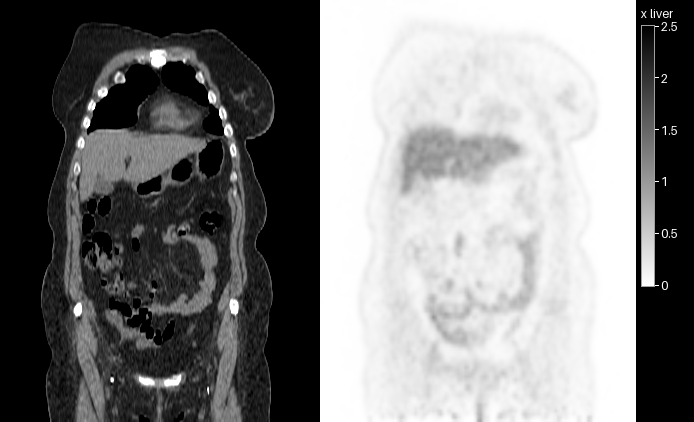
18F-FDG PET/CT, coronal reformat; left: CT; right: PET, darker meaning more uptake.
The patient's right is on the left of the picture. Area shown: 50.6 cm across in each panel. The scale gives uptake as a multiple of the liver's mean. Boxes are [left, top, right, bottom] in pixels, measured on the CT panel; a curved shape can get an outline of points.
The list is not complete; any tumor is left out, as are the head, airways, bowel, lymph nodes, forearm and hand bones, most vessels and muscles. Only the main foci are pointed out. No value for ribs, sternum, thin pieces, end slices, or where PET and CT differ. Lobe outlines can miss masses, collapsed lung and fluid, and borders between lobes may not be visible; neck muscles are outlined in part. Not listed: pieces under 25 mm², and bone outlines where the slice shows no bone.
The plane lies in the front part of the trunk.
Gallbladder [94, 178, 113, 193]: mean uptake 0.5 times the liver's. Liver [79, 128, 205, 199]: mean uptake on this slice 0.9 times the whole liver's mean. Right middle lobe [88, 88, 149, 130]: mean uptake 0.2 times the liver's. Left upper lobe [162, 63, 208, 102] and [203, 103, 223, 133]: mean uptake 0.1 times the liver's. Right upper lobe at [115, 66, 157, 90]. The stomach is at outline 213,138 219,141 223,147 223,162 220,171 215,177 199,177 198,174 193,174 184,183 166,183 161,193 153,193 152,196 139,196 136,193 134,190 136,181 148,181 149,178 154,178 155,175 168,175 178,163 188,163 189,166 194,166 198,150 205,147, mean uptake 0.2 times the liver's. The right ventricle is at [156, 103, 192, 127]. The left iliopsoas is at [217, 316, 230, 349]. The right iliopsoas is at [89, 338, 94, 349]. Left pubic bone near the pubic tubercle at [164, 375, 180, 387]. Left ilium: [229, 300, 237, 312]. The right ilium is at [74, 303, 80, 315]. Right pubic bone near the pubic tubercle at [139, 378, 153, 383]. Sternum: [150, 50, 166, 68]. The right ribs are at [114, 72, 121, 80] and [98, 88, 106, 96] and [89, 100, 94, 112] and [84, 119, 88, 127] and [78, 138, 83, 149] and [74, 163, 79, 171]. Left ribs at [199, 72, 203, 83] and [208, 94, 215, 102] and [219, 109, 226, 118] and [224, 125, 231, 137] and [232, 144, 235, 152].